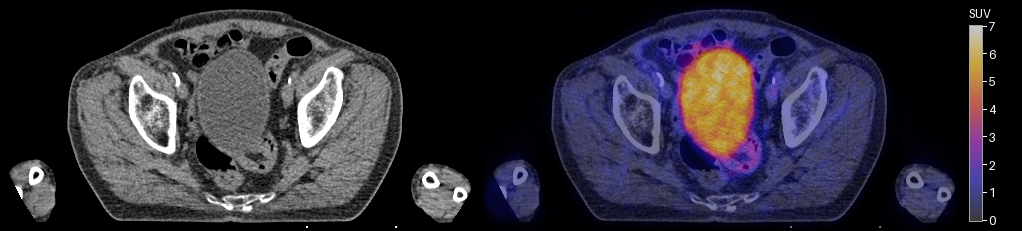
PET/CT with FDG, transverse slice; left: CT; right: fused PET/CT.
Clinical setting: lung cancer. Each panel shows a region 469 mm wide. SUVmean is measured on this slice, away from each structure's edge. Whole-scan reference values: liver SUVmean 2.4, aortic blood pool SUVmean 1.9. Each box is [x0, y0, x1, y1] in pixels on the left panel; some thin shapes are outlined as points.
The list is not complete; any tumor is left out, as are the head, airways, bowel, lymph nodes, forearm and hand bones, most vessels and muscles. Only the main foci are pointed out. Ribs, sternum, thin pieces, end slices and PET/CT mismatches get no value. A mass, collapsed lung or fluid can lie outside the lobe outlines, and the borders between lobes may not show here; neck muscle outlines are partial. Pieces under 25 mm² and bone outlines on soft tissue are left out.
The slice passes through the pelvis.
Structures:
Urinary bladder: [200, 52, 267, 125]; peak SUV 6.6 in this picture
Left iliac artery: [288, 71, 298, 85]
Right external iliac artery: [168, 72, 179, 85]
Left external iliac vein: [282, 83, 291, 104]
Right external iliac vein: [177, 83, 187, 99]
Left gluteus maximus: outline 377,132 381,132 378,151 350,196 342,201 310,207 283,208 277,205 277,200 286,192 310,182 361,151; SUVmean about 0.6
Right gluteus maximus: outline 88,140 132,168 190,189 204,200 204,205 186,207 126,199 95,167; SUVmean about 0.6
Left gluteus medius: outline 369,75 379,75 384,81 381,130 356,153 320,165 317,162 320,152 339,137 365,107; SUVmean about 0.6
Right gluteus medius: outline 88,83 98,86 102,111 127,147 134,154 150,160 153,167 127,157 111,156 88,139 82,107 82,89; SUVmean about 0.6
Left gluteus minimus: outline 354,71 367,74 358,110 336,136 328,139 329,129 345,108 349,77; SUVmean about 0.7
Right gluteus minimus: outline 109,75 118,85 122,111 144,144 126,137 106,111 103,80; SUVmean about 0.7
Left iliopsoas: [296, 51, 348, 93]; SUVmean about 0.8
Right iliopsoas: [120, 58, 173, 96]; SUVmean about 0.8
Left ilium: [297, 68, 342, 147]; SUVmean about 0.9
Right ilium: [129, 75, 176, 153]; SUVmean about 0.6
Sacrum: [207, 193, 273, 210]; SUVmean about 0.6
On PET there is increased uptake at [196, 49, 267, 155], in or next to the urinary bladder (peak SUV 6.6 in this picture).